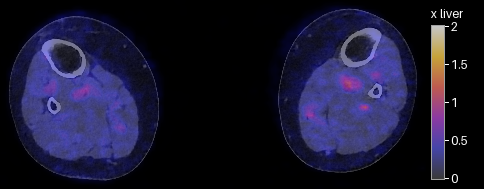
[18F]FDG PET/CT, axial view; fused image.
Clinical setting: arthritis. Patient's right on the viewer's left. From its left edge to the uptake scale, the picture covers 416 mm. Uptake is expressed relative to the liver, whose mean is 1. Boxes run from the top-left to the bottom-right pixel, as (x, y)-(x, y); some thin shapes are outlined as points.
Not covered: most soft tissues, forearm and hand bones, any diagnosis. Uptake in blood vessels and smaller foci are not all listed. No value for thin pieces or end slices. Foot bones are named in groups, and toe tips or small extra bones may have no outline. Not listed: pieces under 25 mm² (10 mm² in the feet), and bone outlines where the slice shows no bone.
Lower legs.
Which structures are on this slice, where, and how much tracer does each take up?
The left fibula is at (368, 82)-(382, 97). Right fibula: (47, 96)-(60, 114). The left tibia is at (340, 27)-(381, 68), about 0.1 x liver. Right tibia (41, 38)-(86, 77): about 0.1 x liver.